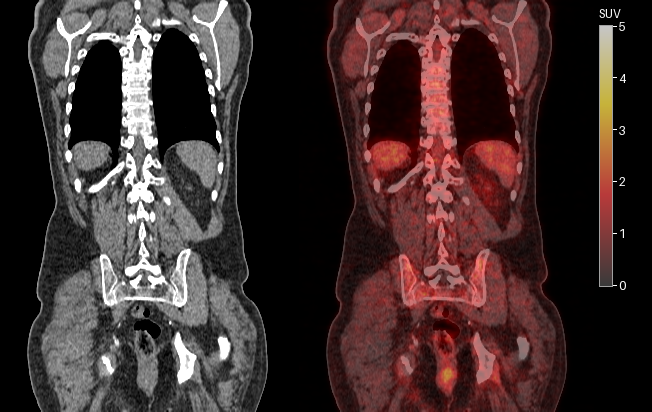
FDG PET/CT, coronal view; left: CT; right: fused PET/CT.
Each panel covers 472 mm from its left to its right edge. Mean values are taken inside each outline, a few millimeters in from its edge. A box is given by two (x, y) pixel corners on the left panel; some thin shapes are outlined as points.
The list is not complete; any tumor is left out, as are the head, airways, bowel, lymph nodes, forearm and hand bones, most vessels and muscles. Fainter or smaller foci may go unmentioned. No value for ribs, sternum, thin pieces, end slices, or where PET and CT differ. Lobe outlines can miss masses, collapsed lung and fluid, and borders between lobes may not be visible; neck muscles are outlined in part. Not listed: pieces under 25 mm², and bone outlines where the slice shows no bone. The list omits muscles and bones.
The plane lies in the back part of the trunk.
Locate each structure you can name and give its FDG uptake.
On this slice:
- Left kidney: (188, 187)-(190, 190)
- Liver: (72, 140)-(109, 169); mean SUV 1.9
- Lower lobe of the left lung: (153, 36)-(218, 156); mean SUV 0.3
- Lower lobe of the right lung: (69, 52)-(120, 162); mean SUV 0.3
- Upper lobe of the left lung: (164, 30)-(182, 35)
- Upper lobe of the right lung: (88, 41)-(117, 55)
- Spleen: (176, 140)-(215, 186); mean SUV 1.7